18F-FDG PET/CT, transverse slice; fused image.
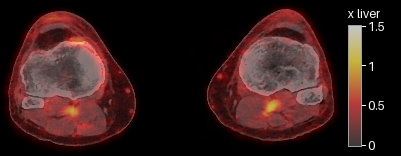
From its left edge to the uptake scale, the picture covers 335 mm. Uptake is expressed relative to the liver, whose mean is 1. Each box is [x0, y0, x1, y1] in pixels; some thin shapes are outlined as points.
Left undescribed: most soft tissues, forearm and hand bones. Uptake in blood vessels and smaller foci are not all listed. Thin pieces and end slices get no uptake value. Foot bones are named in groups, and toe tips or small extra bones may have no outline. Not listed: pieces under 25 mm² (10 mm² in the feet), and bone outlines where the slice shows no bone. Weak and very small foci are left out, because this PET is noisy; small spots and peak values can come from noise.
At or near the knees.
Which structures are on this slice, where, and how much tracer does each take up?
Left fibula [297, 83, 323, 103]: mean uptake 0.1 times the liver's. Right fibula at [22, 95, 45, 109]. The left tibia is at [240, 37, 319, 94], mean uptake 0.1 times the liver's. The right tibia is at [20, 41, 104, 99], mean uptake 0.1 times the liver's.